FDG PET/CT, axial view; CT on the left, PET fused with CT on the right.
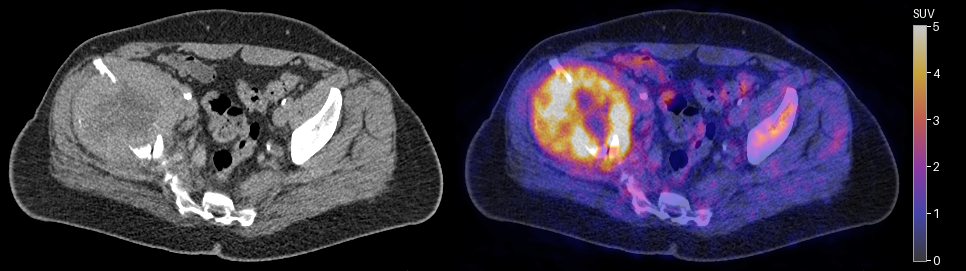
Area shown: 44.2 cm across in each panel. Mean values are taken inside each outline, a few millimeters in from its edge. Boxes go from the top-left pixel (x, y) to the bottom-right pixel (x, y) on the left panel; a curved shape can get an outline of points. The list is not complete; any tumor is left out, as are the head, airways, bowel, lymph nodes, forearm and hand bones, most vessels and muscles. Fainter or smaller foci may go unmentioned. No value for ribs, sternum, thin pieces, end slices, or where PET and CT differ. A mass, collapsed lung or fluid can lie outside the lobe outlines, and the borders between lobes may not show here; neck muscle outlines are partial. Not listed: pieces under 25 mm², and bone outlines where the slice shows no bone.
The slice passes through the pelvis.
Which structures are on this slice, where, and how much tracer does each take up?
Left iliac artery at (281, 96) to (292, 107). Right iliac artery at (181, 85) to (191, 98). Left iliac vein at (273, 107) to (286, 126). Right iliac vein: (184, 99) to (197, 115). The left gluteus maximus is at outline (388, 162) (391, 166) (387, 183) (378, 192) (305, 216) (272, 232) (256, 229) (259, 216) (297, 188), mean SUV 1.0. Right gluteus maximus, outline (56, 151) (106, 178) (159, 192) (173, 204) (174, 219) (166, 220) (143, 207) (65, 183) (51, 167), mean SUV 0.9. Left gluteus medius outline (373, 92) (384, 96) (388, 103) (391, 123) (389, 161) (350, 173) (309, 176) (322, 165) (342, 160) (366, 132) (366, 99): mean SUV 1.3. The right gluteus medius is at (54, 78) to (113, 160), mean SUV 1.2. Left gluteus minimus, outline (352, 91) (363, 95) (358, 126) (346, 147) (336, 156) (325, 159) (322, 155) (343, 124) (346, 99), mean SUV 0.9. Right gluteus minimus at (83, 70) to (96, 85). Left iliopsoas muscle, (287, 71) to (346, 124), mean SUV 1.2. Right iliopsoas muscle, outline (113, 60) (146, 64) (164, 73) (178, 89) (178, 113) (167, 91) (154, 80) (128, 66) (110, 68) (109, 63), mean SUV 1.8. Left iliac bone, (292, 88) to (342, 163), mean SUV 2.3. The right iliac bone is at (129, 133) to (163, 158) and (93, 59) to (115, 83). The sacrum is at outline (173, 178) (196, 205) (202, 203) (206, 193) (217, 193) (228, 198) (236, 212) (252, 210) (255, 214) (251, 224) (242, 224) (237, 218) (222, 223) (216, 220) (221, 217) (218, 211) (212, 211) (209, 218) (192, 211) (181, 214) (172, 189), mean SUV 1.2.
Further areas of uptake in the abdomen or pelvis: (79, 69) to (141, 136), (151, 92) to (173, 154), (112, 121) to (141, 158), (143, 79) to (155, 92) and (99, 142) to (106, 149); highest among them: peak above the display maximum of SUV 5.